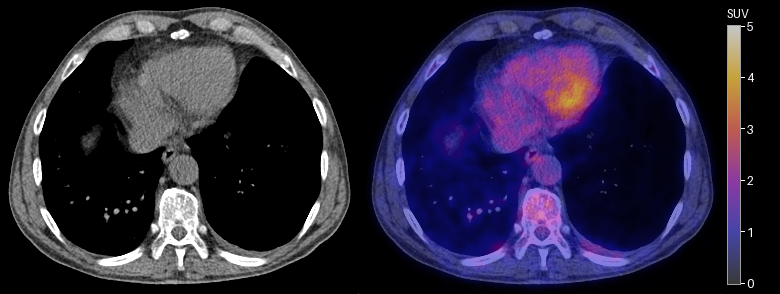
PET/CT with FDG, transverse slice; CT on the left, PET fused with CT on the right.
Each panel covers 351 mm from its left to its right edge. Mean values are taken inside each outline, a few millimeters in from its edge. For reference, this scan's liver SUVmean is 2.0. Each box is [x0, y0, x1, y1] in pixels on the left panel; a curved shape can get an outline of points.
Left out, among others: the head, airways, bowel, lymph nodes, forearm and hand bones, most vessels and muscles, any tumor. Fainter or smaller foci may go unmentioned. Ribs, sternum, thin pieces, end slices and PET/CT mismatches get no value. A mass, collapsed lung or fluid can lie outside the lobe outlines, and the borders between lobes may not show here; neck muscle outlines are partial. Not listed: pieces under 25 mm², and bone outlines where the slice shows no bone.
Thoracic level.
Left lower lobe, [188, 64, 321, 249], SUVmean about 0.3, well below the liver. The right lower lobe is at [39, 113, 162, 256], SUVmean about 0.8, below the liver. The right middle lobe is at [45, 41, 129, 123], SUVmean about 0.5, well below the liver. The left upper lobe is at [243, 58, 273, 74]. Myocardium [182, 50, 238, 122]: SUVmean about 2.7, above the liver. The right atrium is at [122, 87, 169, 137], SUVmean about 1.8, similar to the liver. Left ventricle at [205, 58, 229, 99]. Right ventricle [140, 47, 216, 103]: SUVmean about 1.9, similar to the liver. Aorta, [168, 155, 198, 183], SUVmean about 1.5, below the liver. Inferior vena cava [130, 129, 162, 152]: SUVmean about 1.7, similar to the liver. Left deep back muscles [185, 249, 229, 274]: SUVmean about 0.8. The right deep back muscles are at [133, 249, 176, 272], SUVmean about 0.9. The sternum is at [172, 30, 187, 37]. Vertebrae (parts of two levels) [151, 189, 207, 259] and [177, 250, 184, 268]: SUVmean about 1.9. Right ribs: [62, 55, 81, 79] and [34, 109, 45, 132] and [33, 158, 41, 183] and [40, 207, 59, 239] and [153, 225, 157, 232] and [97, 249, 141, 265]. The left ribs are at [282, 58, 295, 75] and [313, 98, 326, 123] and [320, 150, 327, 179] and [300, 201, 319, 236] and [199, 226, 204, 232] and [219, 251, 266, 265].